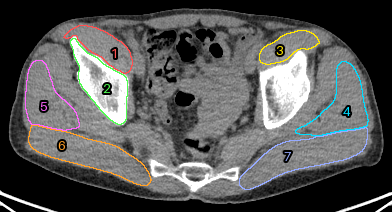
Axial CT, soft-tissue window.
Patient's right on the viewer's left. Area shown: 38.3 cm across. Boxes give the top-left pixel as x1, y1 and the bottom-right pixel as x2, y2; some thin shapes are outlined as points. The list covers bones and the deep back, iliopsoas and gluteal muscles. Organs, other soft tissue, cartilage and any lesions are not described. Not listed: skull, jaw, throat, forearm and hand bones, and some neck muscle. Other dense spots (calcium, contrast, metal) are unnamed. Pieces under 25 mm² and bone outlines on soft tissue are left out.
The slice passes through the pelvis.
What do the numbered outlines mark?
1: right iliopsoas
2: right ilium
3: left iliopsoas
4: left gluteus medius
5: right gluteus medius
6: right gluteus maximus
7: left gluteus maximus
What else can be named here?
Left ilium and acetabulum: x1=260 y1=51 x2=309 y2=128
Sacrum: x1=150 y1=160 x2=238 y2=190
Left gluteus minimus: outline 324,55 332,58 328,94 308,118 294,123 313,90
Right gluteus minimus: outline 55,49 65,53 73,81 99,115 82,109 59,90 51,66 51,54